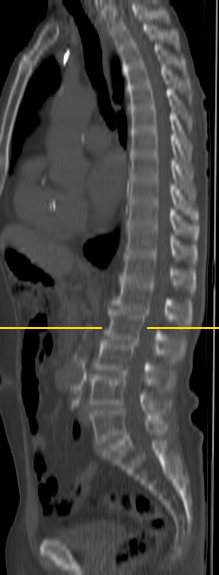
The yellow line on this side view shows where the following axial slice lies.
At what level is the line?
Level: L2.
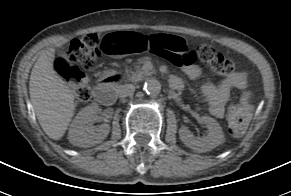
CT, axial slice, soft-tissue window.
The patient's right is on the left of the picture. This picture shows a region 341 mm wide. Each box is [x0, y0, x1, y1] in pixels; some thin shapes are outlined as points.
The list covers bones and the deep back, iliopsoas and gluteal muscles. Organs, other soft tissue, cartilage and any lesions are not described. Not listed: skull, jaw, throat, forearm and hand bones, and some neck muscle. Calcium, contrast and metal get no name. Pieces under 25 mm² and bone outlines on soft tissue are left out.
Part of L1 at [137, 164, 143, 172]. L2 vertebra: [114, 104, 168, 153]. The left 11th rib is at [258, 103, 262, 111]. Left 12th rib: [219, 151, 229, 157]. Right 11th rib at [28, 103, 33, 118]. Right 12th rib at [65, 150, 77, 154]. Left deep back muscles: [149, 151, 203, 176]. The right deep back muscles are at [81, 150, 136, 173]. Left psoas: [166, 112, 175, 142]. Right psoas at [112, 116, 120, 139].